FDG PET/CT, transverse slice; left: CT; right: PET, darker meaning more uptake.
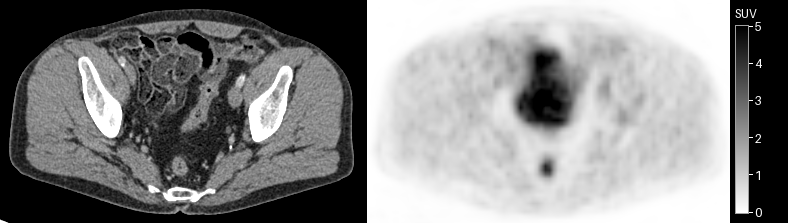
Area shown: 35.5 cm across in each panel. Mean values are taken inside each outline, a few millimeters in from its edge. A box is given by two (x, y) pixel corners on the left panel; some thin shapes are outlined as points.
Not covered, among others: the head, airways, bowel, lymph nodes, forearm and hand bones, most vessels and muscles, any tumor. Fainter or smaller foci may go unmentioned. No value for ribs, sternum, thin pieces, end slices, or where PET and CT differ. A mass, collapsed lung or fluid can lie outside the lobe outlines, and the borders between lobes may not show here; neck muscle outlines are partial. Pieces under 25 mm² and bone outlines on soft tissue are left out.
Pelvic level.
Left external iliac artery: (236, 73)-(245, 85). The right external iliac artery is at (118, 56)-(126, 65). The left external iliac vein is at (229, 84)-(242, 106). Right iliac vein: (124, 64)-(135, 83). Left gluteus maximus (218, 141)-(335, 200): SUVmean about 0.8. Right gluteus maximus, outline (32, 132) (71, 144) (114, 164) (149, 193) (148, 199) (138, 199) (97, 180) (41, 168) (30, 157), SUVmean about 0.8. The left gluteus medius is at (269, 66)-(337, 151), SUVmean about 0.9. Right gluteus medius (29, 63)-(74, 139): SUVmean about 0.9. Left gluteus minimus, outline (301, 67) (309, 69) (303, 87) (305, 100) (302, 112) (288, 132) (278, 135) (295, 91) (296, 73), SUVmean about 0.8. Right gluteus minimus (59, 56)-(97, 132): SUVmean about 0.9. Left iliopsoas, (243, 49)-(300, 100), SUVmean about 1.0. Right iliopsoas (75, 44)-(126, 99): SUVmean about 1.0. Left ilium (249, 66)-(291, 140): SUVmean about 1.2. Right ilium, (78, 56)-(122, 137), SUVmean about 1.1. Sacrum (163, 187)-(214, 200) and (149, 186)-(158, 192): SUVmean about 0.6.
There is also increased uptake at (163, 89)-(193, 117), (170, 55)-(182, 68) and (179, 116)-(191, 120) (brightest of these: peak over SUV 5, where the scale ends).